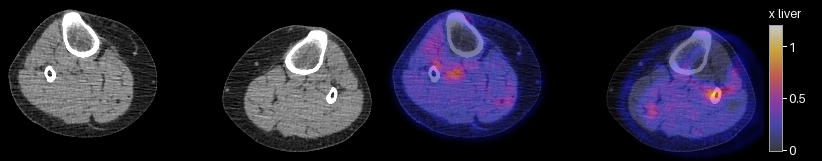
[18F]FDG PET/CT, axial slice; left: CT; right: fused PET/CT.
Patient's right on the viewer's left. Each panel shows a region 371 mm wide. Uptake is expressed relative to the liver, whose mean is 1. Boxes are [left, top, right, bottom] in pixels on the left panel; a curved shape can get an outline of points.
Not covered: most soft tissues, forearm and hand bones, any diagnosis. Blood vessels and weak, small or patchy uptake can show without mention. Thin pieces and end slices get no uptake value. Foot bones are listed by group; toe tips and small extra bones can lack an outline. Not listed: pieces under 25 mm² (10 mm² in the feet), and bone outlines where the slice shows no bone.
Lower legs.
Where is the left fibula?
At [326, 87, 336, 103].
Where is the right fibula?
At [45, 66, 55, 82].
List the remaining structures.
Right tibia: [62, 12, 99, 57]; mean uptake 0.1 times the liver's
Left tibia: [285, 30, 327, 74]; mean uptake 0.2 times the liver's